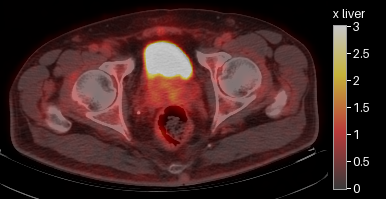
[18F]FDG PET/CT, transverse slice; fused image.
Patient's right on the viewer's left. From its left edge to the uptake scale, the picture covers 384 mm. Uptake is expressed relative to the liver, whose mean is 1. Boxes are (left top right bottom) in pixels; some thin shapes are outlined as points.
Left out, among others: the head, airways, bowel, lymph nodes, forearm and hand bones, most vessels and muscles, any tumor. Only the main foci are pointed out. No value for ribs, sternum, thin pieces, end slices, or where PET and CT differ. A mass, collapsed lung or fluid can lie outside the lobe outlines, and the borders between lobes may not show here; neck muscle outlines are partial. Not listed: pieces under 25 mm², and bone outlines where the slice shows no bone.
Pelvis.
| Structure | Location | Uptake |
|---|---|---|
| urinary bladder | (141 43 193 92) | peak over 3 x liver, where the scale ends |
| left femoral artery | (221 33 230 41) | - |
| right femoral artery | (90 44 98 52) | - |
| left femoral vein | (213 38 221 48) | - |
| right femoral vein | (100 47 110 57) | - |
| left gluteus maximus | (204 116 302 164) | mean uptake 0.2 times the liver's |
| right gluteus maximus | (37 131 150 173) | mean uptake 0.2 times the liver's |
| right gluteus medius | (22 95 47 126) | mean uptake 0.4 times the liver's |
| left iliopsoas | (224 34 265 54) | mean uptake 0.3 times the liver's |
| right iliopsoas | (57 50 100 66) | mean uptake 0.3 times the liver's |
| left hip bone around the acetabulum | outline 219,52 230,56 223,69 218,69 225,88 233,95 250,93 253,99 213,128 215,91 210,72 199,62 198,53 | mean uptake 0.5 times the liver's |
| right hip bone around the acetabulum | (86 60 132 137) | mean uptake 0.6 times the liver's |
| coccyx or lowest sacrum | (168 165 185 172) | - |
| left femur | (218 57 261 98) and (270 92 285 114) | mean uptake 0.2 times the liver's |
| right femur | (72 69 115 110) and (48 107 68 131) | mean uptake 0.2 times the liver's |
On PET there is increased uptake at (145 41 191 78), in or next to the urinary bladder (peak over 3 x liver, where the scale ends).